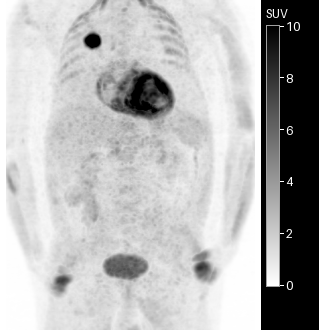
FDG PET of the trunk, maximum intensity projection, seen from the front, from the shoulders to the upper thighs; darker means more uptake.
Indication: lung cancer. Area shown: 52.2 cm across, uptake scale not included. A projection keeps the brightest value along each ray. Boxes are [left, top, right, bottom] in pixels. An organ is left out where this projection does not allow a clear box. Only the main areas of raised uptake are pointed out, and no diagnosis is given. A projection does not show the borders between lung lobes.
| Structure | Location | Uptake |
|---|---|---|
| heart | [89, 58, 174, 123] | peak above SUV 10, the top of the scale |
| liver | [48, 98, 151, 189] | projected value about SUV 2.1 |
| spleen | [148, 103, 205, 155] | projected value about SUV 2.2 |
| left kidney | [140, 128, 185, 185] | peak SUV 3.7 in this picture |
| right kidney | [68, 142, 107, 197] | peak SUV 4.1 in this picture |
| urinary bladder | [99, 251, 150, 285] | peak SUV 7.0 in this picture |
Focal uptake in the chest, right of the midline, at [82, 29, 101, 53]: peak above SUV 10, the top of the scale. Increased uptake in or next to an elbow, forearm or hand covers [192, 251, 211, 281] (peak SUV 8.2 in this picture). A focus of increased uptake lies in or next to an elbow, forearm or hand, at [52, 274, 70, 293]; peak SUV 7.7 in this picture. There is a focus of increased uptake in the lower neck, left of the midline (peak SUV 5.8 in this picture), at [136, 0, 158, 8]. There is a focus of increased uptake in the lower neck, right of the midline (peak SUV 5.6 in this picture), at [88, 0, 108, 11]. Increased uptake in the lower neck or upper chest, left of the midline covers [146, 5, 174, 20] (peak SUV 4.5 in this picture).